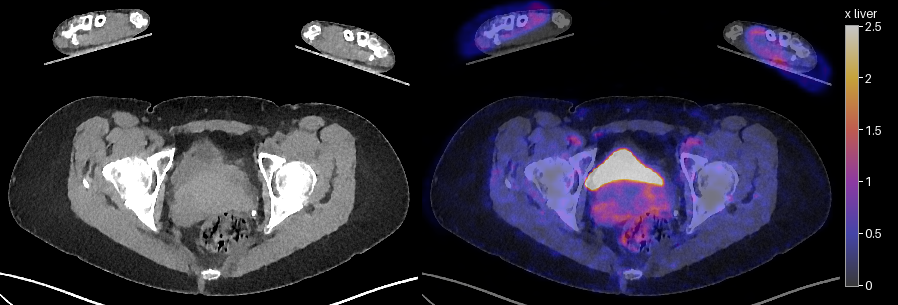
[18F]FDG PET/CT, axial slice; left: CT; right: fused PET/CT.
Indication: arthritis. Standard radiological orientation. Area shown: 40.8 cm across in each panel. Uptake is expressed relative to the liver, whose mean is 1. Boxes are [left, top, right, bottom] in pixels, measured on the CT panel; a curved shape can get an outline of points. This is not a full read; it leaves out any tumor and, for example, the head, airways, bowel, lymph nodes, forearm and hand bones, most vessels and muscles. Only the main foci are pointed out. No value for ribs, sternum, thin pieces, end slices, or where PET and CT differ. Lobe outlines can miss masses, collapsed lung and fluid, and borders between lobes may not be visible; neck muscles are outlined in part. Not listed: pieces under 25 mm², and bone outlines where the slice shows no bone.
Pelvis.
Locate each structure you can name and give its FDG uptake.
Urinary bladder [171, 140, 247, 183]: peak over 2.5 x liver, where the scale ends. Left external iliac or femoral artery: [275, 131, 283, 140]. The right femoral artery is at [147, 131, 155, 138]. The left external iliac or femoral vein is at [264, 137, 275, 149]. Right external iliac or femoral vein: [153, 134, 163, 146]. The left gluteus maximus is at outline 347,193 351,196 351,206 340,224 257,269 236,272 236,261 245,253 263,244 273,234 298,224 326,205 340,201, mean uptake 0.3 times the liver's. Right gluteus maximus, outline 75,190 103,202 135,230 181,251 188,259 188,267 179,270 159,263 85,221 72,204, mean uptake 0.3 times the liver's. Left gluteus medius, [326, 147, 351, 204], mean uptake 0.3 times the liver's. Right gluteus medius, [73, 142, 87, 189], mean uptake 0.4 times the liver's. The left gluteus minimus is at [318, 148, 331, 198]. Right gluteus minimus at [88, 165, 95, 183]. The left iliopsoas is at [275, 128, 311, 156], mean uptake 0.4 times the liver's. Right iliopsoas [121, 124, 148, 149]: mean uptake 0.3 times the liver's. The left acetabulum, superior pubic ramus and ischium are at outline 259,153 275,154 284,159 280,170 272,174 272,189 289,199 301,201 300,209 285,216 269,232 264,228 270,220 270,194 259,167, mean uptake 0.4 times the liver's. The right acetabulum, superior pubic ramus and ischium are at outline 172,148 171,166 164,173 155,197 152,211 155,227 152,229 127,207 125,197 138,196 153,189 156,173 147,164 147,157, mean uptake 0.5 times the liver's. The coccyx or lowest sacrum is at [202, 268, 218, 278]. The left femur is at [277, 161, 318, 202], mean uptake 0.3 times the liver's. Right femur [93, 156, 152, 197] and [82, 176, 92, 194]: mean uptake 0.3 times the liver's.